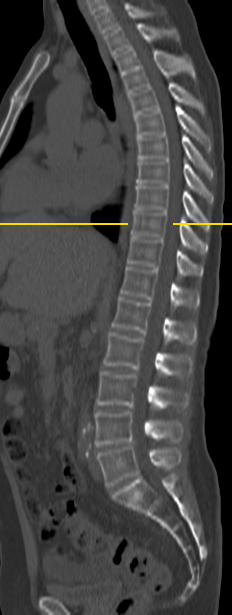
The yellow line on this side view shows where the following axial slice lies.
The slice is at T10.
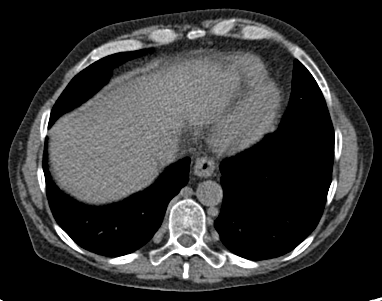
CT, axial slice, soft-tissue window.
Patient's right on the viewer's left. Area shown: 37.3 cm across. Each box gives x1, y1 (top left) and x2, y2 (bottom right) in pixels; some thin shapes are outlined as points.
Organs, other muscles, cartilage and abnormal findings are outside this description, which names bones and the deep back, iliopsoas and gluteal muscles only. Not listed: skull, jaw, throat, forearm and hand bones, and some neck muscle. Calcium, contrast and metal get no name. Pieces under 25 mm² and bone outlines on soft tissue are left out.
| Structure | Location |
|---|---|
| part of T9 | x1=183 y1=262 x2=188 y2=276 |
| T10 vertebra | x1=150 y1=200 x2=223 y2=267 |
| left 6th rib | outline 307,57 325,80 331,102 326,99 317,80 304,64 303,62 306,61 |
| left 7th rib | x1=335 y1=131 x2=340 y2=159 |
| left 8th rib | x1=327 y1=180 x2=336 y2=204 |
| left 9th rib | x1=283 y1=237 x2=311 y2=261 |
| left 10th rib | x1=221 y1=253 x2=254 y2=267 |
| right 6th rib | x1=78 y1=60 x2=85 y2=68 |
| right 7th rib | x1=41 y1=111 x2=49 y2=139 |
| right 8th rib | x1=38 y1=169 x2=45 y2=192 |
| right 9th rib | x1=56 y1=226 x2=83 y2=253 |
| right 10th rib | x1=110 y1=253 x2=137 y2=262 |
| left deep back muscles | x1=190 y1=259 x2=243 y2=281 |
| right deep back muscles | x1=132 y1=257 x2=182 y2=276 |